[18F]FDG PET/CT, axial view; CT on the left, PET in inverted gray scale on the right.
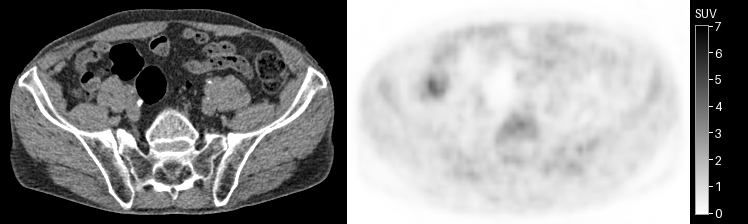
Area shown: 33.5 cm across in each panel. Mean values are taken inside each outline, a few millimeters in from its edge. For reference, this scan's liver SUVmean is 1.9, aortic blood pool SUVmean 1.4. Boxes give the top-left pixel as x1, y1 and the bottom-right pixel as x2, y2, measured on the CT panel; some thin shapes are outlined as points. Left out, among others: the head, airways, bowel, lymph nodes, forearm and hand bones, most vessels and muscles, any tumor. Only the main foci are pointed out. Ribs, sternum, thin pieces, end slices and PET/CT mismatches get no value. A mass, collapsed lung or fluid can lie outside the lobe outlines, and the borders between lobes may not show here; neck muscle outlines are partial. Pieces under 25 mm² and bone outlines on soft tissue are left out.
Pelvic level.
The left iliac artery is at x1=207 y1=77 x2=220 y2=91. Right iliac artery at x1=124 y1=86 x2=134 y2=94. The left iliac vein is at x1=203 y1=98 x2=215 y2=114. The right iliac vein is at x1=126 y1=97 x2=138 y2=116. Left deep back muscles, x1=179 y1=189 x2=208 y2=206, SUVmean 1.0. Right deep back muscles, x1=138 y1=189 x2=168 y2=206, SUVmean 1.0. Left gluteus maximus, x1=236 y1=164 x2=294 y2=197, SUVmean 0.7. Right gluteus maximus x1=46 y1=166 x2=109 y2=203: SUVmean 0.6. Left gluteus medius outline 320,103 328,106 328,120 309,150 276,160 252,173 244,171 247,161 264,141 299,123: SUVmean 0.8. The right gluteus medius is at outline 15,106 23,107 42,129 80,149 91,161 92,171 41,159 30,153 16,130, SUVmean 0.9. Right gluteus minimus outline 22,92 26,92 41,113 65,132 66,136 53,133 39,125 30,116 22,99: SUVmean 0.9. Left iliopsoas, x1=210 y1=75 x2=302 y2=130, SUVmean 0.7. Right iliopsoas x1=46 y1=80 x2=126 y2=128: SUVmean 0.7. Left ilium, outline 309,66 325,77 325,86 312,95 299,116 260,138 238,172 237,185 228,200 223,205 216,205 213,186 219,164 229,146 229,135 255,131 285,114 300,93, SUVmean 1.3. Right ilium, outline 33,66 52,105 62,117 86,131 111,132 134,194 128,208 124,208 110,193 103,172 84,144 71,131 53,123 39,109 32,92 19,85 19,78, SUVmean 1.2. The sacrum is at x1=116 y1=109 x2=226 y2=199, SUVmean 1.6.